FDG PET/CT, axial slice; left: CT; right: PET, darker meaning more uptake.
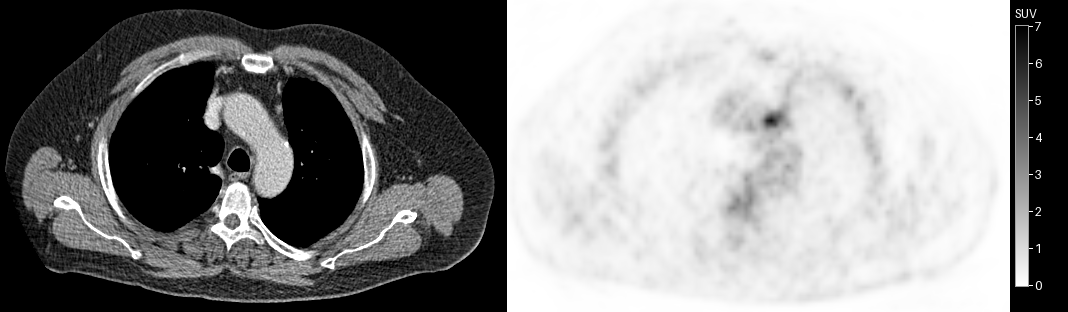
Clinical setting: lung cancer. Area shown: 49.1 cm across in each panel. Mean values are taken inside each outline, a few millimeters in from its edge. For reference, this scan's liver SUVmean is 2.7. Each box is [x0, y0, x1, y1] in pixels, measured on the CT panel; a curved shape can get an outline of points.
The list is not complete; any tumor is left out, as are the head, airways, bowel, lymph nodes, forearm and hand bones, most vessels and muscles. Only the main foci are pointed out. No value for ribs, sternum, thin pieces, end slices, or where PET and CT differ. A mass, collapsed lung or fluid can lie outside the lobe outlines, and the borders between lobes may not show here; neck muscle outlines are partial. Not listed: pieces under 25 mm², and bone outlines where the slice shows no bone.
Thoracic level.
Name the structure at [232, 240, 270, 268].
Left deep back muscles, SUVmean about 0.9.
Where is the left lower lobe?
Outline 260,204 281,220 319,237 307,245 280,239 264,223.
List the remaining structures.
Right ribs: outline 181,55 187,59 187,64 172,66 161,71 150,82 135,91 155,70 and outline 101,144 106,152 111,186 123,219 107,197 101,182 98,166
Sternum: [242, 54, 272, 71]
Right deep back muscles: [184, 234, 223, 263]; SUVmean about 0.8
Left upper lobe: [258, 80, 362, 236]; SUVmean about 0.5, well below the liver
Right scapula: outline 61,196 72,199 79,206 85,220 93,227 108,236 120,238 132,250 138,252 139,255 134,257 121,241 115,238 105,237 95,231 84,221 77,210 56,206 54,201
Right upper lobe: [109, 64, 222, 230]; SUVmean about 0.3, well below the liver
Left scapula: outline 403,210 414,212 415,218 407,223 394,223 379,240 355,250 353,254 342,253 335,259 332,268 322,263 349,248 356,249 373,241 386,228 386,224 391,223; SUVmean about 0.7
Left ribs: [363, 137, 374, 202] and outline 253,208 260,221 275,237 303,254 310,252 310,256 295,259 274,248 251,221
Vertebra: [211, 186, 263, 246]; SUVmean about 2.1
Aorta: [223, 94, 293, 196]; SUVmean about 1.6 away from the focus, below the liver
A focus of increased uptake lies in the aorta, at [257, 113, 274, 125]; peak SUV 6.5 in this picture.